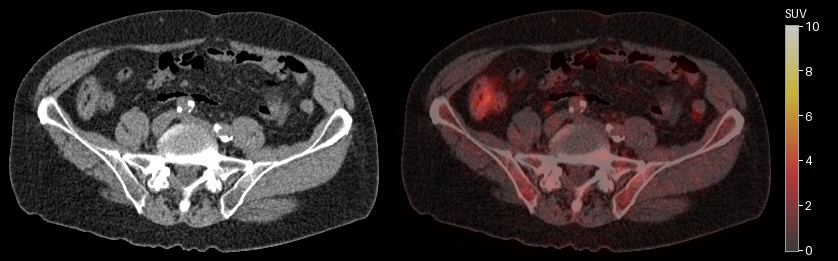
[18F]FDG PET/CT, transverse slice; CT on the left, PET fused with CT on the right.
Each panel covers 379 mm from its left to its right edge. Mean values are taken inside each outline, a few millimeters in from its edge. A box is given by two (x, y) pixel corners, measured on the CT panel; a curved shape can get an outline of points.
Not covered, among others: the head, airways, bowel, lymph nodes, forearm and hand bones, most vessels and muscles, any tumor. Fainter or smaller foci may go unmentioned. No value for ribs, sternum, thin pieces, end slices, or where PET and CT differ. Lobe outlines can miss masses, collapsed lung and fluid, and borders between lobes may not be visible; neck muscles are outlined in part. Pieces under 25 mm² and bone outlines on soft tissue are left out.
Pelvic level.
| Structure | Location | Uptake |
|---|---|---|
| left iliac artery | (214, 123)-(232, 140) | - |
| right common iliac artery | (176, 100)-(193, 113) | - |
| left iliac vein | (179, 114)-(213, 134) | - |
| right common iliac vein | (151, 111)-(173, 133) | SUVmean 1.2 |
| left deep back muscles | (190, 195)-(217, 225) | SUVmean 0.6 |
| right deep back muscles | (147, 191)-(178, 222) | SUVmean 0.8 |
| left gluteus maximus | (242, 198)-(297, 221) | SUVmean 0.6 |
| right gluteus maximus | (99, 189)-(123, 202) | - |
| left gluteus medius | (251, 138)-(346, 197) | SUVmean 0.8 |
| right gluteus medius | outline (48, 128) (58, 129) (103, 161) (115, 175) (120, 188) (110, 187) (67, 159) (48, 136) | SUVmean 0.7 |
| left iliopsoas | (233, 118)-(324, 159) | SUVmean 0.8 |
| right iliopsoas | (71, 111)-(147, 150) | SUVmean 0.8 |
| left ilium | outline (338, 108) (343, 108) (350, 117) (349, 128) (343, 136) (326, 147) (265, 171) (233, 213) (224, 217) (221, 197) (236, 184) (251, 163) (283, 160) (309, 148) | SUVmean 1.5 |
| right ilium | outline (48, 95) (55, 98) (56, 105) (74, 131) (99, 148) (116, 151) (123, 157) (130, 173) (146, 191) (140, 213) (113, 169) (98, 154) (63, 128) (42, 122) (37, 109) (42, 98) | SUVmean 1.5 |
| sacrum | outline (205, 143) (225, 157) (250, 161) (250, 165) (247, 170) (233, 171) (221, 179) (218, 188) (204, 180) (192, 189) (186, 202) (182, 186) (187, 188) (198, 180) (207, 170) (206, 165) (165, 162) (169, 176) (166, 180) (156, 180) (151, 179) (150, 173) (145, 174) (140, 167) (128, 164) (124, 159) (125, 154) (155, 155) (167, 146) (176, 152) (195, 151) | SUVmean 1.3 |
| vertebra | (156, 180)-(167, 190) and (205, 185)-(215, 190) | - |
Further areas of uptake in the abdomen or pelvis: (93, 97)-(98, 101); peak SUV 4.5 in this picture.